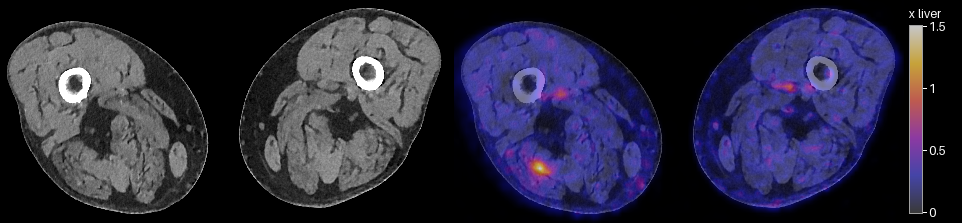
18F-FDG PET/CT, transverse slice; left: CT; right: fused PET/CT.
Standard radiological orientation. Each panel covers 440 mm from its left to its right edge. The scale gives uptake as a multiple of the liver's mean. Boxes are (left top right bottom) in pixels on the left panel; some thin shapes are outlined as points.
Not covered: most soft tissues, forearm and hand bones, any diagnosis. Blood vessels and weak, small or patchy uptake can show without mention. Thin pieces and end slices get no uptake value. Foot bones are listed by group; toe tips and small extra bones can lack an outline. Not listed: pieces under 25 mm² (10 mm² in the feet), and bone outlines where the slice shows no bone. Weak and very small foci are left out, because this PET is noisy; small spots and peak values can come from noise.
The slice passes through the thighs.
Outlined structures:
Left femur: (353 55 384 90); mean uptake 0.2 times the liver's
Right femur: (58 66 91 102); mean uptake 0.2 times the liver's
There is a focus of increased uptake in the right thigh (peak above 1.5 times the liver's mean, the top of the scale), at (77 160 96 175). Blood vessels and other physiologic uptake can look like this, as can disease.